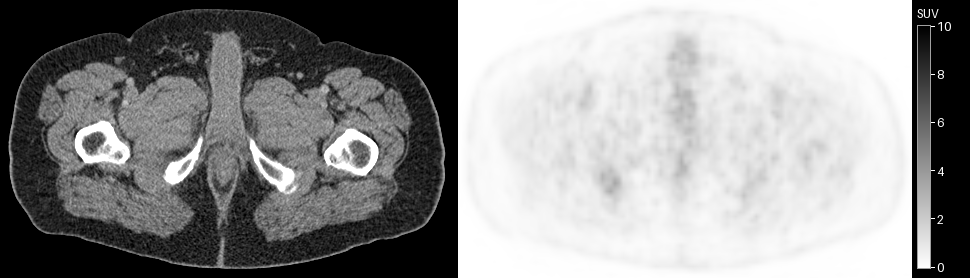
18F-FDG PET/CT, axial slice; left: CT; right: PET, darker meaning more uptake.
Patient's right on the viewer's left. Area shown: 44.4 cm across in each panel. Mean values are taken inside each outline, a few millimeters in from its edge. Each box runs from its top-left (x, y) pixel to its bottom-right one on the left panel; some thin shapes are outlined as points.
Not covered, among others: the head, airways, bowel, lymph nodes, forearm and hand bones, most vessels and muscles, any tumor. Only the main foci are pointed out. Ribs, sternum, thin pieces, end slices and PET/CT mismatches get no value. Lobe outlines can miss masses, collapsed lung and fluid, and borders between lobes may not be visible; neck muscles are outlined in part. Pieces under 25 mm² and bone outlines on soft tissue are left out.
Pelvis.
Left gluteus maximus, (258, 183) to (388, 238), mean SUV 0.8. Right gluteus maximus, (63, 177) to (188, 233), mean SUV 0.7. Left ischiopubic ramus and ischium outline (249, 139) (272, 162) (293, 171) (294, 190) (281, 192) (264, 178) (254, 161): mean SUV 0.8. Right ischiopubic ramus and ischium outline (198, 139) (202, 141) (190, 172) (174, 184) (166, 181) (164, 176) (168, 166) (191, 153): mean SUV 0.8. The left femur is at (325, 128) to (378, 175), mean SUV 1.2. Right femur (75, 121) to (128, 163): mean SUV 1.0.